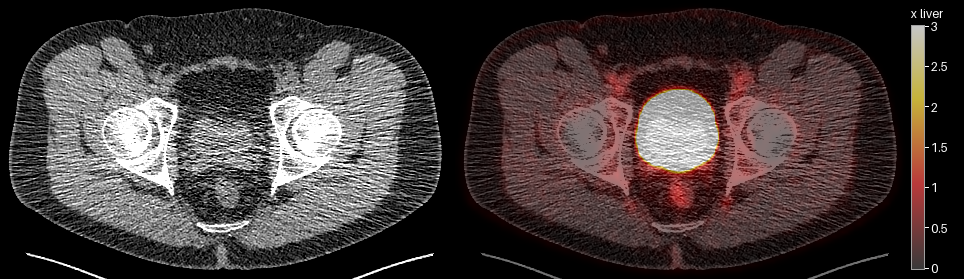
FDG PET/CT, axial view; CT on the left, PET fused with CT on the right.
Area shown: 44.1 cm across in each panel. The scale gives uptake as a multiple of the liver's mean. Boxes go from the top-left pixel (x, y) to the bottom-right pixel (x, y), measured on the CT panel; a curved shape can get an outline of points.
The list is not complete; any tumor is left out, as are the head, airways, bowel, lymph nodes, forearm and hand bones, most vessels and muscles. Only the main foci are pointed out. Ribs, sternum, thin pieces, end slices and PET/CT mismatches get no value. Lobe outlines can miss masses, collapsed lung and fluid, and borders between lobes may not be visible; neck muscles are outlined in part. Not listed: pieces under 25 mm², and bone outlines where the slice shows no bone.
Pelvic level.
The urinary bladder is at (192, 115) to (250, 151), peak over 3 x liver, where the scale ends. The left external iliac or femoral artery is at (288, 67) to (297, 80). The right external iliac or femoral artery is at (151, 72) to (161, 82). Left external iliac or femoral vein: (275, 77) to (288, 93). Right external iliac or femoral vein: (158, 78) to (170, 94). Left gluteus maximus (243, 155) to (393, 247): mean uptake 0.2 times the liver's. Right gluteus maximus (52, 155) to (197, 245): mean uptake 0.2 times the liver's. Left gluteus medius (346, 97) to (396, 176): mean uptake 0.2 times the liver's. Right gluteus medius (46, 84) to (88, 168): mean uptake 0.2 times the liver's. Left gluteus minimus outline (359, 92) (364, 103) (361, 140) (344, 163) (335, 165) (348, 142): mean uptake 0.3 times the liver's. Right gluteus minimus at outline (85, 117) (90, 118) (91, 130) (97, 143) (107, 154) (108, 160) (98, 156) (83, 139) (81, 129). Left iliopsoas, (294, 59) to (336, 99), mean uptake 0.2 times the liver's. Right iliopsoas (117, 60) to (150, 96): mean uptake 0.2 times the liver's. The left hip bone around the acetabulum is at (269, 97) to (330, 190), mean uptake 0.5 times the liver's. Right hip bone around the acetabulum (117, 98) to (177, 190): mean uptake 0.4 times the liver's. The sacrum is at (200, 223) to (244, 231). Left femur, (293, 106) to (342, 156), mean uptake 0.1 times the liver's. The right femur is at (102, 106) to (151, 158), mean uptake 0.2 times the liver's.
On PET there is increased uptake at (181, 89) to (263, 172), in or next to the urinary bladder (peak over 3 x liver, where the scale ends). The bladder's uptake reaches beyond its CT outline.